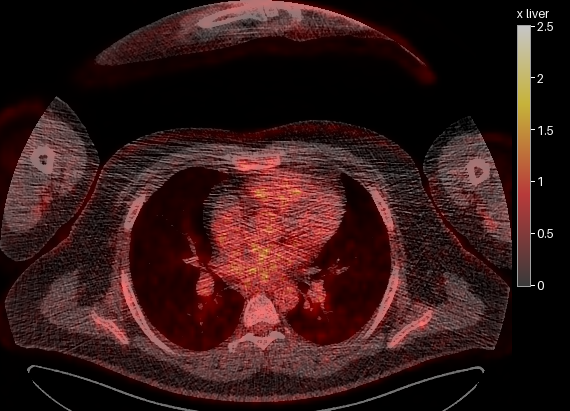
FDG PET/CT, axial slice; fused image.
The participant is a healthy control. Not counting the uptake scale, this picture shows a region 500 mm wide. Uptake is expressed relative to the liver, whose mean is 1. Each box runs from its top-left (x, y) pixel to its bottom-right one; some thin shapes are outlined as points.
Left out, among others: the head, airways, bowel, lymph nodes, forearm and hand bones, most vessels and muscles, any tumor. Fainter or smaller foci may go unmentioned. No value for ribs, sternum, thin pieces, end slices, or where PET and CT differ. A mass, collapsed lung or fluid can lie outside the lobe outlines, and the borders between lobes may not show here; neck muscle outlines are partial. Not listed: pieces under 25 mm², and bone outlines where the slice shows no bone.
The slice passes through the chest.
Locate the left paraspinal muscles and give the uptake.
At (269, 341) to (308, 368); about 0.3 x liver.
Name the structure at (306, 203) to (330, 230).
Left ventricle.
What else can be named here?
Vertebra: (244, 295) to (277, 325) and (241, 332) to (283, 348); about 0.7 x liver
Lower lobe of the left lung: (288, 296) to (374, 344); about 0.4 x liver
Heart muscle: (280, 186) to (345, 248); about 0.6 x liver
Right humerus: (30, 145) to (54, 174); about 0.3 x liver
Lower lobe of the right lung: (146, 290) to (243, 350); about 0.4 x liver
Upper lobe of the right lung: (132, 270) to (191, 312)
Left atrium: (234, 246) to (293, 282); about 1.0 x liver
Left ribs: (368, 186) to (391, 225) and outline (394, 266) (397, 266) (397, 282) (393, 296) (379, 322) (373, 330) (369, 331) (372, 330) (380, 313) (381, 301) (385, 297)
Sternum: (232, 152) to (278, 169)
Pulmonary artery: (317, 289) to (325, 299)
Right ventricle: (248, 171) to (311, 213); about 0.8 x liver
Left humerus: (466, 158) to (489, 184); about 0.3 x liver
Aorta: (243, 217) to (277, 242) and (275, 286) to (298, 310); about 0.8 x liver
Right paraspinal muscles: (221, 343) to (260, 370); about 0.3 x liver
Middle lobe of the right lung: (130, 168) to (225, 289); about 0.2 x liver
Right ribs: (126, 194) to (145, 227) and outline (123, 272) (130, 283) (143, 322) (166, 348) (144, 333) (132, 314) (124, 297) (121, 283)
Right scapula: (92, 313) to (127, 342)
Upper lobe of the left lung: (312, 174) to (389, 307); about 0.3 x liver
Left scapula: outline (428, 311) (430, 318) (427, 322) (408, 331) (395, 344) (389, 346) (393, 337) (399, 331) (406, 325) (418, 320)
Right atrium: (211, 200) to (245, 247); about 0.8 x liver